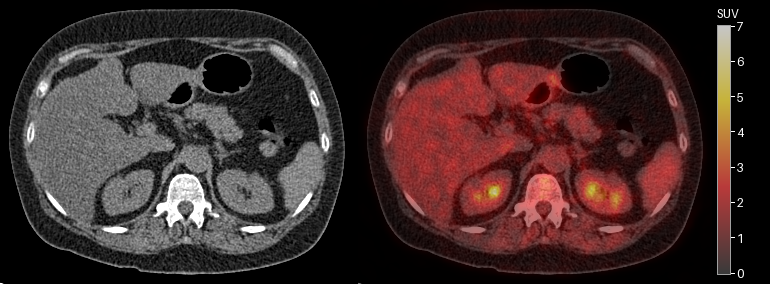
18F-FDG PET/CT, axial slice; left: CT; right: fused PET/CT.
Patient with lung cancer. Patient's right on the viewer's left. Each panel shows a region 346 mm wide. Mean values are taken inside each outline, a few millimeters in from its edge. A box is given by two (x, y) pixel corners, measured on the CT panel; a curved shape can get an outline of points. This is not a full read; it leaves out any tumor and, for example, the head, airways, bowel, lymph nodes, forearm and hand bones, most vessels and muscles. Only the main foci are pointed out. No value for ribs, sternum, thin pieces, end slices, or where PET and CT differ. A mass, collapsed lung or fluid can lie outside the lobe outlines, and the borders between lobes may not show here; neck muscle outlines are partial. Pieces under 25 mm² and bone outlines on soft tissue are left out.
The slice passes through the abdomen.
Left adrenal gland at (215, 150)-(234, 163). The left kidney is at (217, 169)-(273, 212), SUVmean 2.7. Right kidney, (101, 169)-(154, 214), SUVmean 2.4. The liver is at (35, 58)-(194, 220), SUVmean 1.9. Pancreas, (184, 103)-(242, 142), SUVmean 1.6. Spleen (278, 143)-(320, 208): SUVmean 2.0. Stomach, (166, 52)-(253, 108), SUVmean 0.4. The aorta is at (183, 146)-(210, 171), SUVmean 1.7. Inferior vena cava (151, 136)-(174, 151): SUVmean 1.3. The portal and splenic vein is at (137, 121)-(156, 135) and (212, 132)-(220, 139). Left deep back muscles, (191, 218)-(259, 251), SUVmean 1.4. Right deep back muscles (115, 220)-(180, 249): SUVmean 1.3. The vertebra is at (164, 175)-(204, 226), SUVmean 2.4. The right ribs are at (37, 83)-(46, 95) and (27, 123)-(33, 140) and (46, 191)-(65, 214) and (103, 227)-(125, 231). Left ribs at (311, 90)-(317, 105) and (321, 133)-(328, 149) and (294, 192)-(311, 214) and (243, 226)-(265, 231).
Increased uptake in or close to the left kidney lies at (229, 184)-(238, 195); peak SUV 5.5 in this picture. On PET there is increased uptake at (130, 186)-(140, 196), in or next to the right kidney (peak SUV 6.2 in this picture).